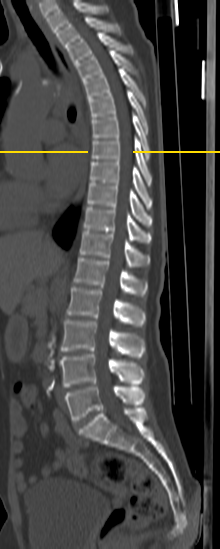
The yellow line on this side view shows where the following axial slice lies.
The slice is at T8.
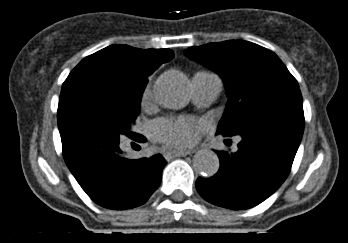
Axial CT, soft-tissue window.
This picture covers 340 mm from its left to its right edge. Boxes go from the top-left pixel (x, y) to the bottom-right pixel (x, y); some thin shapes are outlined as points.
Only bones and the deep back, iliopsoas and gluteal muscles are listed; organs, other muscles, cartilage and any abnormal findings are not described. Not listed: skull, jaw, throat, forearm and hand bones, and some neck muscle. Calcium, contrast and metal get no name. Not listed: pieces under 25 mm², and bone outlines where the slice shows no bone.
Structures:
- Part of T7: (175, 213) to (180, 219)
- T8: (162, 161) to (192, 195) and (158, 199) to (206, 214)
- Left rib 4: (247, 36) to (274, 49)
- Left rib 5: (287, 64) to (300, 82)
- Left rib 6: (304, 101) to (311, 122)
- Left rib 7: (292, 146) to (301, 174)
- Left rib 8: (240, 195) to (275, 215)
- Right rib 4: (82, 41) to (107, 55)
- Right rib 5: (58, 70) to (67, 83)
- Right rib 6: (51, 96) to (57, 112)
- Right rib 7: (53, 130) to (61, 154)
- Right rib 8: (70, 175) to (100, 212)
- Sternum: (160, 35) to (192, 47)
- Left scapula: (297, 154) to (322, 188)
- Right scapula: (39, 158) to (58, 182)
- Left paraspinal muscles: (182, 212) to (215, 222)
- Right paraspinal muscles: (144, 209) to (172, 222)